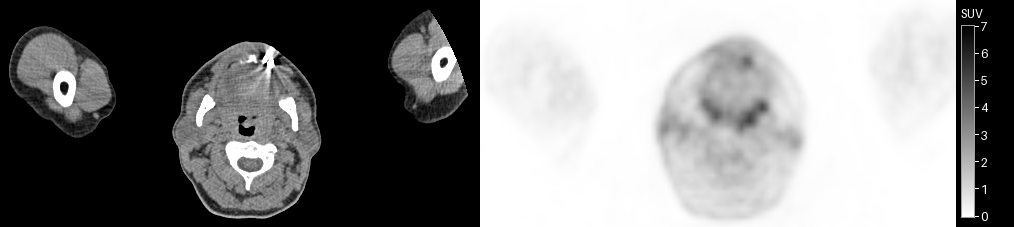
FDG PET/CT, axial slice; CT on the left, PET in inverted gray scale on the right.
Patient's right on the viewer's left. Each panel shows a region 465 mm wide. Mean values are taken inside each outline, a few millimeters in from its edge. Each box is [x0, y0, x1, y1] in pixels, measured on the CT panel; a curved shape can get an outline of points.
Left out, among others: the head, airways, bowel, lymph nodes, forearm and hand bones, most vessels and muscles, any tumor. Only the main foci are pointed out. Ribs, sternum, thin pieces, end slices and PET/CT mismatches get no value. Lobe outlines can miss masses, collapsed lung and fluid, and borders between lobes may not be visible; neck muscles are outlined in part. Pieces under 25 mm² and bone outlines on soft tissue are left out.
Level of the upper cervical spine.
Left humerus, [432, 46, 455, 82], mean SUV 0.4. The right humerus is at [53, 70, 75, 107], mean SUV 0.4. Cervical vertebra [226, 142, 276, 189]: mean SUV 1.8.
An area of increased uptake lies at the level of the upper neck, near the midline, in front of the spine, covering [222, 98, 288, 132]; SUV up to 5.2 here. Focal uptake at the level of the upper neck, over 4 cm in front of the spine, at [259, 56, 272, 68]: SUV up to 4.0 here.